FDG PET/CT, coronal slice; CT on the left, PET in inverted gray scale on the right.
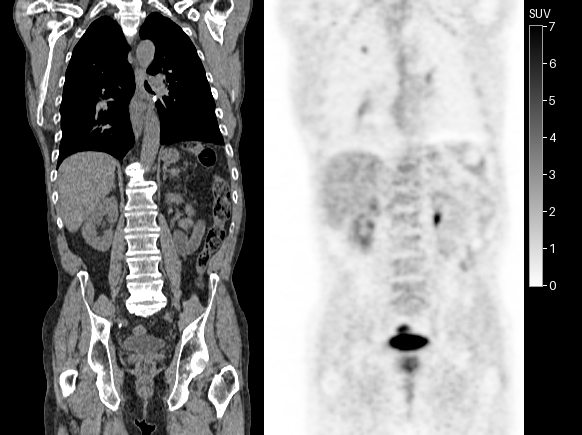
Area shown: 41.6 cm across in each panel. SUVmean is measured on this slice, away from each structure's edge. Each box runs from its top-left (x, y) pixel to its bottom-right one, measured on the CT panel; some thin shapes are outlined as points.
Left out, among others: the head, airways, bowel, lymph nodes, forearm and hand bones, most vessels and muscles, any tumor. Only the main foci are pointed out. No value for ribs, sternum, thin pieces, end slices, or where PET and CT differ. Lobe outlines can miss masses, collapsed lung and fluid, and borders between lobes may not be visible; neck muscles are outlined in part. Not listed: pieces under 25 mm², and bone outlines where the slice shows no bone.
The plane lies in the middle of the trunk.
Left adrenal gland: (162, 169) to (170, 179). The right adrenal gland is at (111, 178) to (114, 188). Left kidney: (178, 202) to (194, 228) and (165, 191) to (183, 203). Right kidney (81, 195) to (116, 250): SUVmean about 2.5. Liver, (57, 152) to (114, 231), SUVmean about 2.0. The left lower lobe is at (156, 86) to (222, 143), SUVmean about 0.4. The right lower lobe is at (57, 66) to (133, 166), SUVmean about 0.7 outside the focus. Left upper lobe, (139, 13) to (208, 89), SUVmean about 0.5. The right upper lobe is at (63, 17) to (128, 89), SUVmean about 0.6. Stomach (161, 148) to (177, 162): SUVmean about 2.0. The aorta is at (140, 96) to (159, 166) and (135, 41) to (154, 70), SUVmean about 1.3. Portal and splenic vein: (170, 169) to (178, 173). The pulmonary artery is at (152, 77) to (159, 81). The left gluteus medius is at (215, 283) to (238, 361), SUVmean about 1.2. Right gluteus medius, (54, 277) to (80, 368), SUVmean about 1.0. The left gluteus minimus is at (203, 311) to (220, 361), SUVmean about 1.2. The right gluteus minimus is at (81, 309) to (90, 355), SUVmean about 1.2. Left psoas (158, 214) to (178, 297): SUVmean about 0.9. Left iliopsoas, (179, 294) to (205, 325), SUVmean about 0.9. Right psoas (110, 217) to (124, 290): SUVmean about 0.8. Right iliopsoas (93, 294) to (110, 314): SUVmean about 0.8. Right iliacus at (87, 283) to (93, 297). The left ilium, acetabulum and ischium are at outline (209, 274) (216, 274) (218, 278) (202, 328) (207, 359) (203, 362) (200, 372) (197, 372) (188, 382) (186, 400) (175, 410) (169, 410) (167, 399) (173, 391) (176, 381) (176, 362) (181, 350) (182, 332) (209, 305) (209, 300) (211, 299) (211, 279), SUVmean about 1.0. Right hip bone, outline (80, 270) (87, 274) (86, 301) (88, 305) (109, 322) (106, 341) (107, 350) (114, 391) (119, 397) (119, 402) (114, 410) (108, 408) (99, 398) (99, 390) (96, 383) (97, 373) (89, 365) (88, 361) (92, 326) (87, 306) (82, 299) (81, 283) (77, 275), SUVmean about 1.1. Sacrum (127, 302) to (163, 316): SUVmean about 1.7. Left clavicle, (174, 0) to (191, 12), SUVmean about 0.7. The right clavicle is at (49, 0) to (81, 16), SUVmean about 0.9. The left femur is at (208, 366) to (238, 417) and (198, 362) to (205, 370), SUVmean about 0.5. Right femur (59, 369) to (76, 396): SUVmean about 0.5. The left humerus is at (208, 0) to (232, 20), SUVmean about 0.3. The left scapula is at (204, 9) to (224, 44) and (188, 7) to (199, 20), SUVmean about 1.0. Right scapula outline (66, 13) (71, 15) (72, 23) (64, 33) (55, 39) (52, 47) (47, 85) (41, 107) (42, 121) (41, 125) (38, 125) (37, 109) (40, 100) (40, 86) (49, 53) (48, 37) (50, 30) (48, 22) (63, 21) and (27, 0) to (48, 12): SUVmean about 0.8. Vertebrae (parts of 10 levels) (103, 0) to (141, 14) and (120, 17) to (138, 33) and (126, 32) to (131, 35) and (126, 163) to (139, 168) and (125, 169) to (149, 185) and (125, 187) to (156, 209) and (124, 212) to (159, 231) and (125, 234) to (158, 254) and (127, 257) to (160, 276) and (127, 279) to (164, 301): SUVmean about 1.9. The right ribs are at (91, 2) to (106, 16) and (75, 28) to (84, 36) and (66, 52) to (70, 61) and (59, 77) to (64, 87) and (56, 96) to (60, 104) and (54, 114) to (59, 123) and (54, 131) to (61, 140) and (52, 150) to (57, 160) and (51, 171) to (55, 179) and (52, 191) to (56, 201) and (57, 217) to (61, 226). Left ribs at outline (149, 0) (156, 0) (162, 6) (165, 7) (170, 14) (167, 14) (160, 8) (151, 5) (149, 3) and (142, 13) to (144, 16) and (182, 28) to (189, 35) and (197, 51) to (203, 59) and (206, 73) to (211, 81) and (211, 88) to (216, 98) and (215, 109) to (222, 117) and (219, 126) to (225, 134) and (225, 144) to (232, 155) and (232, 167) to (236, 179) and (233, 191) to (236, 201) and (229, 221) to (233, 230).
Increased uptake in or close to the left kidney lies at (170, 214) to (175, 224); peak over SUV 7, where the scale ends. Increased uptake in or close to the right kidney lies at (105, 225) to (108, 226); peak SUV 4.1 in this picture.
Focal uptake in the chest, left of the midline, next to the left upper lobe, at (163, 75) to (164, 80): peak SUV 3.0 in this picture. Focal uptake in the right lower lobe, at (95, 111) to (98, 113): peak SUV 2.9 in this picture.
Further areas of uptake in the abdomen or pelvis: (124, 324) to (164, 351) and (139, 358) to (151, 370); highest among them: peak over SUV 7, where the scale ends.